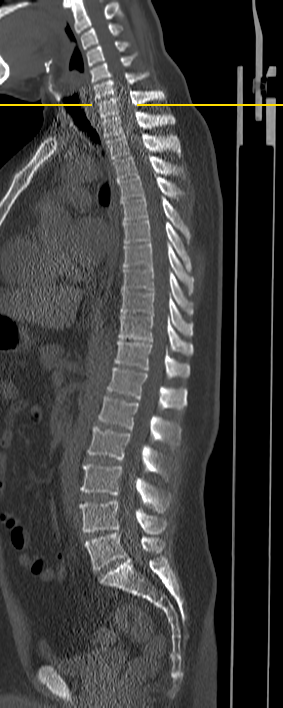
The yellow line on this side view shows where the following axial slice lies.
Level: C7.
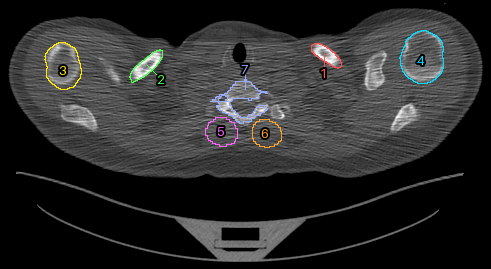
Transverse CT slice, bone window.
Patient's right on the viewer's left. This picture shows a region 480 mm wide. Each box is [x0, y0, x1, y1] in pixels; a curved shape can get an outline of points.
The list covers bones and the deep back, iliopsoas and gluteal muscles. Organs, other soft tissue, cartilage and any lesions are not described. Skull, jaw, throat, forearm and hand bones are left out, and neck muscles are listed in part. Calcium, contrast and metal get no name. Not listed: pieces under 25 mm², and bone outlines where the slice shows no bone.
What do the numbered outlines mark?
1: left clavicle
2: right clavicle
3: right humerus
4: left humerus
5: right deep back muscles (part)
6: left deep back muscles (part)
7: C7 vertebra
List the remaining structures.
Part of T1: [264, 104, 283, 118] and [207, 105, 212, 115]
Left 1st rib: [281, 104, 289, 111]
Left scapula: [364, 50, 407, 95] and [390, 103, 422, 132]
Right scapula: [75, 55, 124, 93] and [60, 100, 97, 131]